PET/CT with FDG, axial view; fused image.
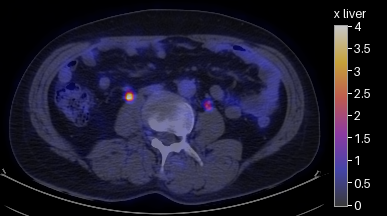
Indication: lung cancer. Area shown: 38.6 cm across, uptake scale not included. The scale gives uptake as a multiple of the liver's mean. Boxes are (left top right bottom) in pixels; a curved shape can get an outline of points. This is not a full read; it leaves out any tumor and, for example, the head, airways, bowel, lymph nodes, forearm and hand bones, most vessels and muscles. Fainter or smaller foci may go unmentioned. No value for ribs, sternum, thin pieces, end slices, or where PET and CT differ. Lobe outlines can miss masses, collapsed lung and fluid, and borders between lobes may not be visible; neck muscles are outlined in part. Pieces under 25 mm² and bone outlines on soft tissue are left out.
The slice passes through the abdomen.
Aorta (177 79 195 96): mean uptake 0.7 times the liver's. Inferior vena cava: (143 85 161 93). The left deep back muscles are at (168 155 233 192), mean uptake 0.2 times the liver's. Right deep back muscles, (96 147 158 182), mean uptake 0.2 times the liver's. Left psoas, (195 109 222 147), mean uptake 0.2 times the liver's. Right psoas, (116 96 142 135), mean uptake 0.3 times the liver's outside the focus. The vertebra is at outline 182,103 189,105 193,114 192,127 184,140 201,163 181,148 166,154 162,168 162,154 152,145 152,141 157,140 167,147 179,143 183,137 156,130 149,123 161,123 168,119, mean uptake 0.4 times the liver's.
A focus of increased uptake lies over the right psoas, at (125 93 132 100); peak above 4 times the liver's mean, the top of the scale.